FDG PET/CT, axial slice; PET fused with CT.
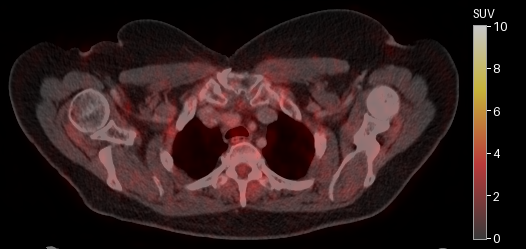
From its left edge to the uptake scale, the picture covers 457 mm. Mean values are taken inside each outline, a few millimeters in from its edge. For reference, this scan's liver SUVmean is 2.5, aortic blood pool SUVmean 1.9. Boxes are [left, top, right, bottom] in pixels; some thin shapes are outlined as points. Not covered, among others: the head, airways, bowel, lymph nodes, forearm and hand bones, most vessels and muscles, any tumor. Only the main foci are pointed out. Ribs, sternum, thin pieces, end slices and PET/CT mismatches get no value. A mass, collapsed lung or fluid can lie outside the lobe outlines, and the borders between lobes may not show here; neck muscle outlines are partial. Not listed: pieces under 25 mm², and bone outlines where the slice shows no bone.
Level of the thoracic inlet.
[{"structure": "left upper lobe", "location": "[264, 114, 313, 178]", "uptake": "SUVmean about 0.7, well below the liver"}, {"structure": "right upper lobe", "location": "[174, 119, 226, 176]", "uptake": "SUVmean about 0.7, well below the liver"}, {"structure": "left deep back muscles", "location": "[247, 182, 275, 203]", "uptake": "SUVmean about 1.5"}, {"structure": "right deep back muscles", "location": "[210, 181, 238, 203]", "uptake": "SUVmean about 1.4"}, {"structure": "left clavicle", "location": "[249, 82, 276, 104]", "uptake": "SUVmean about 1.6"}, {"structure": "right clavicle", "location": "[198, 79, 226, 103]", "uptake": "SUVmean about 1.4"}, {"structure": "left humerus", "location": "[366, 85, 398, 120]", "uptake": "SUVmean about 0.9"}, {"structure": "right humerus", "location": "[68, 89, 109, 133]", "uptake": "SUVmean about 0.6"}, {"structure": "left scapula", "location": "outline 367,112 389,121 388,127 376,136 379,151 372,163 373,179 364,185 366,161 362,154 355,156 340,170 332,187 332,200 328,193 333,175 346,155 357,150 352,137", "uptake": "SUVmean about 0.9"}, {"structure": "right scapula", "location": "outline 110,119 135,134 131,145 118,145 113,149 113,165 121,189 108,183 106,169 99,159 98,154 106,144 89,135 and [153, 176, 163, 195]", "uptake": "SUVmean about 0.9"}, {"structure": "sternum", "location": "[216, 71, 264, 94]"}, {"structure": "vertebrae (parts of two levels)", "location": "[227, 142, 260, 163] and [227, 164, 236, 176] and [250, 165, 261, 178] and [213, 176, 226, 187] and [261, 177, 273, 189] and [237, 181, 247, 206]", "uptake": "SUVmean about 1.9"}, {"structure": "right ribs", "location": "[176, 100, 195, 131] and [160, 151, 173, 170] and outline 223,157 226,159 227,165 211,183 195,189 187,187 216,170 222,164"}, {"structure": "left ribs", "location": "[281, 91, 300, 120] and [314, 134, 325, 157] and outline 261,159 264,165 278,176 294,182 313,179 312,183 301,189 276,187 262,171 259,164"}]